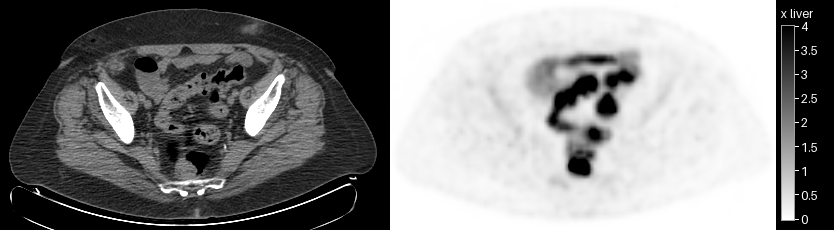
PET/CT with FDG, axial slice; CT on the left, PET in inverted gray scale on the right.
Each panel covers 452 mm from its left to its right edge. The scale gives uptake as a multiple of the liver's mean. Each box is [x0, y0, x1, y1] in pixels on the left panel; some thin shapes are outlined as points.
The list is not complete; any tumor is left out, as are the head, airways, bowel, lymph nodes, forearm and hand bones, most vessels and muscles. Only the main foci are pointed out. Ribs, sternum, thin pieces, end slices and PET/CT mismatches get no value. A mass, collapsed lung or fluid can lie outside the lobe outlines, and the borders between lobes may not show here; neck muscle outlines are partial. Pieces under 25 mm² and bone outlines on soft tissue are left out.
Pelvis.
Anatomy and uptake:
- Left external iliac artery: [232, 90, 237, 96]
- Right external iliac artery: [139, 94, 144, 101]
- Left external iliac vein: [227, 95, 234, 104]
- Right external iliac vein: [144, 100, 150, 108]
- Left gluteus maximus: [227, 129, 321, 193]; mean uptake 0.3 times the liver's
- Right gluteus maximus: outline 62,135 93,145 140,171 156,185 159,196 155,199 145,197 68,164 58,152 58,140; mean uptake 0.3 times the liver's
- Left gluteus medius: [263, 77, 319, 141]; mean uptake 0.3 times the liver's
- Right gluteus medius: [58, 86, 102, 142] and [104, 141, 115, 148]; mean uptake 0.4 times the liver's
- Left gluteus minimus: outline 290,75 299,78 294,95 280,117 269,125 281,100 284,82; mean uptake 0.2 times the liver's
- Right gluteus minimus: outline 85,81 91,84 97,105 114,135 101,127 89,112; mean uptake 0.4 times the liver's
- Left iliopsoas: outline 276,63 280,67 279,72 267,88 251,104 243,104 239,98 240,91 253,85; mean uptake 0.3 times the liver's
- Right iliopsoas: outline 101,72 135,95 137,103 133,111 128,112 110,93 99,77; mean uptake 0.4 times the liver's
- Left ilium: [245, 75, 284, 135]; mean uptake 0.5 times the liver's
- Right ilium: [96, 82, 133, 142]; mean uptake 0.7 times the liver's
- Sacrum: [159, 178, 223, 195]; mean uptake 0.5 times the liver's
Further areas of uptake in the abdomen or pelvis: [157, 73, 210, 132], [177, 125, 217, 176], [206, 63, 246, 117], [174, 55, 227, 66] and [154, 61, 166, 75]; highest among them: peak above 4 times the liver's mean, the top of the scale.